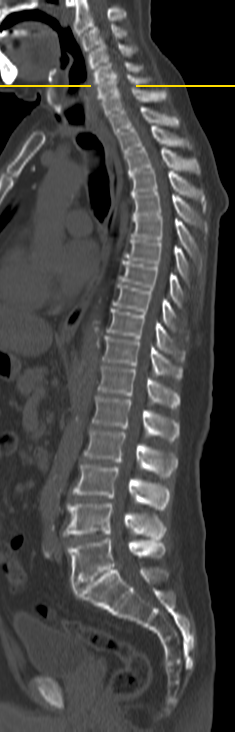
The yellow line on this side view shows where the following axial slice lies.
The line runs through the body of C6.
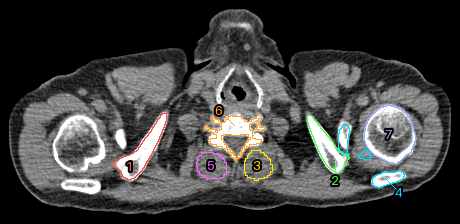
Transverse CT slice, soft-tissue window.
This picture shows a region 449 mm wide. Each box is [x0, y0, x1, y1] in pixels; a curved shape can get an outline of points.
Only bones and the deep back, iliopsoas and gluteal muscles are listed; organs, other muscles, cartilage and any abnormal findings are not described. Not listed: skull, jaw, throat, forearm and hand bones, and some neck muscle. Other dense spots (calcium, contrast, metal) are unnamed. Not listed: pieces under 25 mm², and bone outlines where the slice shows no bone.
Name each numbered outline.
1: right clavicle
2: left clavicle
3: left deep back muscles (part)
4: left scapula
5: right deep back muscles (part)
6: C6 vertebra
7: left humerus
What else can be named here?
Part of C7: [253, 133, 261, 138]
Right humerus: [53, 115, 104, 173]
Right scapula: [62, 176, 99, 193] and [117, 131, 125, 148]